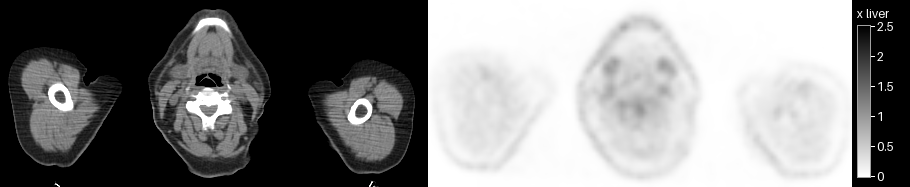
18F-FDG PET/CT, transverse slice; left: CT; right: PET, darker meaning more uptake.
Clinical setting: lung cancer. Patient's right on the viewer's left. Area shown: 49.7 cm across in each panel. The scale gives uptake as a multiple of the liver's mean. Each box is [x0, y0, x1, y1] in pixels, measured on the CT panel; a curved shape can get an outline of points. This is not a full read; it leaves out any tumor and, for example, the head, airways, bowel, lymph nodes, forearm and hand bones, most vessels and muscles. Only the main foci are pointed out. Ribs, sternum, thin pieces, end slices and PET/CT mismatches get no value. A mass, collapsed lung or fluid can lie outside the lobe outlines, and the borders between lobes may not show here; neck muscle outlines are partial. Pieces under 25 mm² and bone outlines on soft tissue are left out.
Middle of the neck.
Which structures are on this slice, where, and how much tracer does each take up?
The left humerus is at [348, 99, 371, 124], mean uptake 0.3 times the liver's. The right humerus is at [49, 83, 72, 111], mean uptake 0.3 times the liver's. Cervical vertebrae (parts of two levels): [204, 88, 211, 91] and [186, 93, 231, 129].